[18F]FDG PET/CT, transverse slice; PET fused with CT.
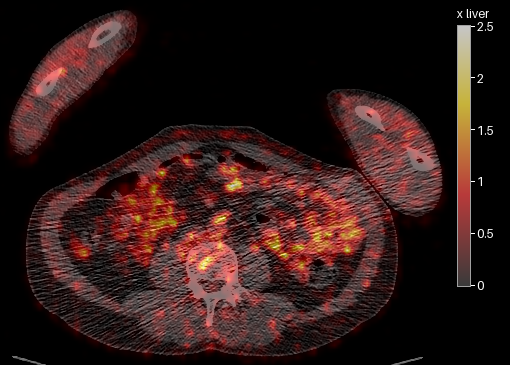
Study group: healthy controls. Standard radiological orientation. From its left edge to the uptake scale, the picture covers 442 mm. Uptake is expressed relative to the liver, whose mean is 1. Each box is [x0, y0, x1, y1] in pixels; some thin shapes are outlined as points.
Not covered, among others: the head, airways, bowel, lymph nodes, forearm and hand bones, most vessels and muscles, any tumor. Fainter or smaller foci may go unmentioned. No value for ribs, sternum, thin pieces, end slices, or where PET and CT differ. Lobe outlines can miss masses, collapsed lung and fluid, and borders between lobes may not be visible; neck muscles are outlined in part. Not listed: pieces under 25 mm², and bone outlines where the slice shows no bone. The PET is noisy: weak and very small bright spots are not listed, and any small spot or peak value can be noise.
The slice passes through the abdomen.
The aorta is at [206, 218, 228, 237], mean uptake 0.8 times the liver's. Inferior vena cava [180, 225, 203, 240]: mean uptake 0.7 times the liver's. The left deep back muscles are at [216, 302, 279, 344], mean uptake 0.2 times the liver's. Right deep back muscles [143, 299, 205, 342]: mean uptake 0.2 times the liver's. Left psoas, [240, 246, 269, 288], mean uptake 0.1 times the liver's. Right psoas, [151, 243, 184, 284], mean uptake 0.3 times the liver's. Vertebra [186, 243, 249, 325]: mean uptake 0.8 times the liver's.